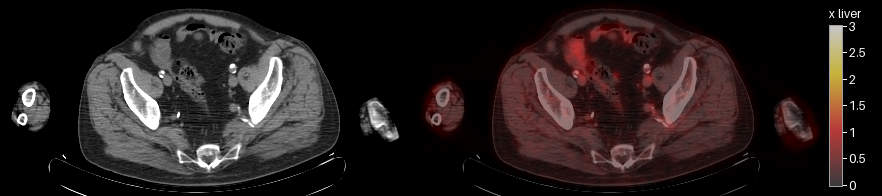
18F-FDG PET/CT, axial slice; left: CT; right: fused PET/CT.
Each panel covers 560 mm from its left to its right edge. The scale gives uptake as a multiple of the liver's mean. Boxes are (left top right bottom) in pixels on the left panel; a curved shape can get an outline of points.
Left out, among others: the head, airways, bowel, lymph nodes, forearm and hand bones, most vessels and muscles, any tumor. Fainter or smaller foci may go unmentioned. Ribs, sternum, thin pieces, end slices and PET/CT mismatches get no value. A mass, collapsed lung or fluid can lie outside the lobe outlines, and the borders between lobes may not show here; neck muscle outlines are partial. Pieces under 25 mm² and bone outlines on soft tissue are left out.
Pelvic level.
On this slice:
Left external iliac artery: (230 65 236 73)
Right external iliac artery: (159 71 164 77)
Left external iliac vein: (228 76 237 86)
Right iliac vein: (163 75 171 86)
Left gluteus maximus: (245 122 317 158); mean uptake 0.2 times the liver's
Right gluteus maximus: (98 128 178 171); mean uptake 0.3 times the liver's
Left gluteus medius: (266 60 319 130); mean uptake 0.3 times the liver's
Right gluteus medius: (89 76 141 134); mean uptake 0.4 times the liver's
Left gluteus minimus: outline 290,57 299,60 294,84 286,98 271,111 271,106 284,85 286,62; mean uptake 0.3 times the liver's
Right gluteus minimus: outline 110,69 115,72 121,97 136,119 125,114 114,101 107,78 107,72; mean uptake 0.4 times the liver's
Left iliopsoas: (237 44 279 90); mean uptake 0.2 times the liver's
Right iliopsoas: outline 118,58 130,61 142,71 157,78 160,82 158,94 154,97 149,96 137,84 132,72 119,65; mean uptake 0.3 times the liver's
Left ilium: (247 57 282 126); mean uptake 0.3 times the liver's
Right ilium: (120 68 159 129); mean uptake 0.4 times the liver's
Sacrum: (177 144 240 169); mean uptake 0.3 times the liver's